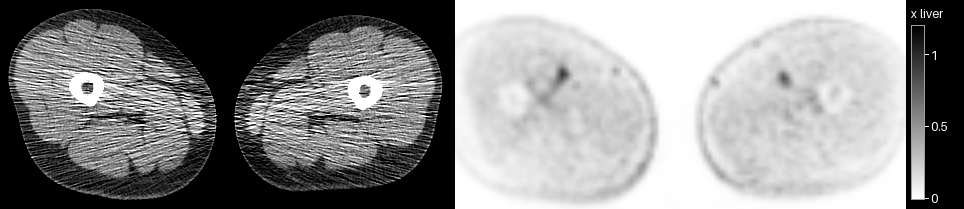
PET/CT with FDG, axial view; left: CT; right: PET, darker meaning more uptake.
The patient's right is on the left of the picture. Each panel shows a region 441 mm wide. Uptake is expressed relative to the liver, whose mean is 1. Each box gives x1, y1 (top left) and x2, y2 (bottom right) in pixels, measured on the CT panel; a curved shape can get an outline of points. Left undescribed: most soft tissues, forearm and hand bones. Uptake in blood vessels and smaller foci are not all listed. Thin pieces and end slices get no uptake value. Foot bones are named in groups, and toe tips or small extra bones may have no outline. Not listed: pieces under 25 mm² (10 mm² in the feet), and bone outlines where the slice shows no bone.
The slice passes through the thighs.
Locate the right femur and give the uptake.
At x1=69 y1=72 x2=104 y2=106; mean uptake 0.4 times the liver's.
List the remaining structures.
Left femur: x1=347 y1=75 x2=382 y2=110; mean uptake 0.2 times the liver's